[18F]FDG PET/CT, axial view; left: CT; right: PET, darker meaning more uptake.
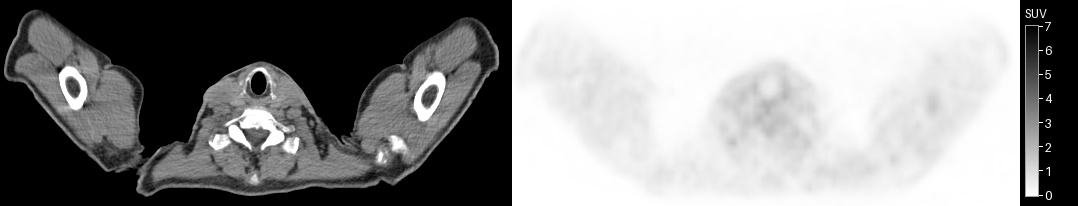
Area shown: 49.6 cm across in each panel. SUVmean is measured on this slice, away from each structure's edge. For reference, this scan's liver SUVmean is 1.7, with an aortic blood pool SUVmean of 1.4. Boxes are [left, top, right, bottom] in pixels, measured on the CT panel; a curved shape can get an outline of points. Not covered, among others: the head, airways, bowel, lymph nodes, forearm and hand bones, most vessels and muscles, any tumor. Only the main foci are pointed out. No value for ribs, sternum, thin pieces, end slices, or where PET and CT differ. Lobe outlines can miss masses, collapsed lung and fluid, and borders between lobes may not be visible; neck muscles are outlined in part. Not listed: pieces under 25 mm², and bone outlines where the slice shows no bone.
The slice passes through the lower neck.
Left thyroid lobe: [272, 95, 282, 106]. Right thyroid lobe at [232, 94, 243, 104]. Left deep back muscles (part), [261, 148, 290, 177], SUVmean about 0.8. The right deep back muscles (part) are at [218, 147, 247, 174], SUVmean about 0.7. Left humerus, [415, 71, 445, 120], SUVmean about 0.8. Right humerus [59, 65, 86, 109]: SUVmean about 0.7. The left scapula is at [393, 138, 404, 148]. The vertebrae (parts of two levels) are at [224, 110, 293, 149] and [211, 135, 228, 149] and [283, 138, 297, 152], SUVmean about 1.6.